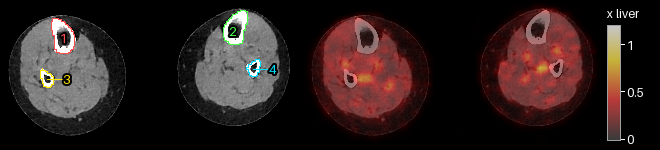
[18F]FDG PET/CT, axial slice; left: CT; right: fused PET/CT.
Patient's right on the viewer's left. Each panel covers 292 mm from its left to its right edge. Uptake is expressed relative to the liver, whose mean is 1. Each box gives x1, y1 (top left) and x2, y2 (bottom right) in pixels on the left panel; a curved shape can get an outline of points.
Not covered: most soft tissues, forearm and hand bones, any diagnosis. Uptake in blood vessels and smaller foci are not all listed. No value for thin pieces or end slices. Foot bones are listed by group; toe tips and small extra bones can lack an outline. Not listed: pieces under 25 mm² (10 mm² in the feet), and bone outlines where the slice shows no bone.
Lower legs.
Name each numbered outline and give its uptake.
1: right tibia, mean uptake 0.1 times the liver's
2: left tibia, mean uptake 0.1 times the liver's
3: right fibula
4: left fibula